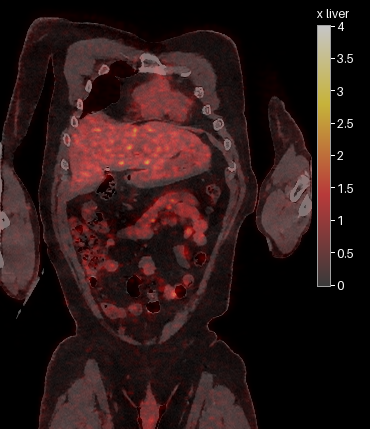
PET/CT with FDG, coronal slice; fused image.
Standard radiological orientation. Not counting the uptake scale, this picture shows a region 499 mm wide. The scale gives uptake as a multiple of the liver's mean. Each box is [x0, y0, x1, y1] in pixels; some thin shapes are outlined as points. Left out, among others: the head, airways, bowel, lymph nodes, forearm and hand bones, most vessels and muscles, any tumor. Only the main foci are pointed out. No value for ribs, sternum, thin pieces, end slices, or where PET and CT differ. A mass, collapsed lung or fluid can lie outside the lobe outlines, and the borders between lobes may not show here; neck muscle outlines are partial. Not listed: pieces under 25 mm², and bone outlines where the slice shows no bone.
The plane lies in the front part of the trunk.
Liver [63, 111, 199, 200]: mean uptake on this slice 1.0 times the whole liver's mean. The right middle lobe is at [82, 76, 118, 113], mean uptake 0.2 times the liver's. The right upper lobe is at [96, 60, 132, 78]. Stomach [133, 140, 210, 187]: mean uptake 0.8 times the liver's; in or next to it: peak uptake 2.3 times the liver's mean. Right ventricle, [136, 80, 185, 118], mean uptake 0.8 times the liver's. The left humerus is at [304, 169, 309, 175]. Sternum at [140, 54, 162, 74]. Right ribs at [98, 65, 109, 74] and [85, 81, 91, 92] and [77, 100, 81, 109] and [71, 116, 76, 125] and [63, 134, 69, 145] and [61, 160, 67, 169]. Left ribs at [195, 88, 203, 98] and [202, 105, 209, 114] and [213, 119, 222, 129] and [224, 139, 229, 149].